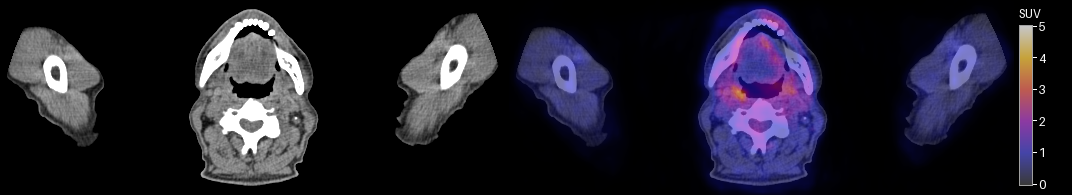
FDG PET/CT, axial view; CT on the left, PET fused with CT on the right.
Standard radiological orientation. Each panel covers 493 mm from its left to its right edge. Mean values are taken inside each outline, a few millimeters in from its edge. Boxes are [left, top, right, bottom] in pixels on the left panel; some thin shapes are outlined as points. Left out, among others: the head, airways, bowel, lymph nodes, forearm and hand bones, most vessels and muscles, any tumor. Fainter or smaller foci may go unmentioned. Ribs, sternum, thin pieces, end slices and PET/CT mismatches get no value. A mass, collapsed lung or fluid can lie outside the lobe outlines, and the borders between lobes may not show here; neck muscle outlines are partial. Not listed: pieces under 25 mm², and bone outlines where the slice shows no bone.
Level of the upper cervical spine.
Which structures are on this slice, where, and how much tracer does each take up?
On this slice:
- Left humerus: [440, 44, 466, 88]; SUVmean about 0.8
- Right humerus: [43, 55, 67, 92]; SUVmean about 0.8
- Cervical vertebra: [221, 100, 278, 153]; SUVmean about 1.4
A focus of increased uptake lies at the level of the upper neck, right of the midline, in front of the spine, at [222, 86, 236, 101]; peak SUV 3.5 in this picture. Focal uptake at the level of the upper neck, left of the midline, in front of the spine, at [276, 86, 284, 93]: peak SUV 2.7 in this picture.